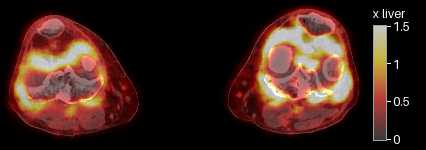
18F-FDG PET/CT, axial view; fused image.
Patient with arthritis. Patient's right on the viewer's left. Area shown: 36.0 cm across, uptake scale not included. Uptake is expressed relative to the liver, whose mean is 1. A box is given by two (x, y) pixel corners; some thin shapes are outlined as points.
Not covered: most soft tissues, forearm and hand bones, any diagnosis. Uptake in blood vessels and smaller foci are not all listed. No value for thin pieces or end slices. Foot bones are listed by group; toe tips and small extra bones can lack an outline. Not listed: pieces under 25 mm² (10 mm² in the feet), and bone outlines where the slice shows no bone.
At or near the knees.
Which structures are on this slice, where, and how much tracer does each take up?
[{"structure": "left femur", "location": "(268, 44)-(294, 71) and (321, 53)-(343, 81)"}, {"structure": "right femur", "location": "(79, 52)-(96, 71)"}, {"structure": "left patella", "location": "(298, 12)-(334, 34)", "uptake": "mean uptake 0.2 times the liver's"}, {"structure": "right patella", "location": "(39, 18)-(62, 32)"}, {"structure": "left tibia", "location": "(264, 62)-(337, 98)", "uptake": "mean uptake 0.3 times the liver's"}, {"structure": "right tibia", "location": "(25, 62)-(102, 103)", "uptake": "mean uptake 0.2 times the liver's away from the focus"}]
Focal uptake in the left knee region, next to the left tibia, at (306, 59)-(352, 104): peak over 1.5 x liver, where the scale ends. An area of increased uptake lies in the left knee region, next to the left femur, covering (259, 19)-(344, 71); peak over 1.5 x liver, where the scale ends. A focus of increased uptake lies in the left knee region, next to the left tibia, at (257, 71)-(290, 106); peak over 1.5 x liver, where the scale ends. An area of increased uptake lies in the right knee region, next to the right tibia, covering (14, 40)-(97, 111); peak over 1.5 x liver, where the scale ends. Focal uptake in the right knee region, next to the right tibia, at (79, 96)-(101, 106): peak over 1.5 x liver, where the scale ends. There is a focus of increased uptake at the edge of the right tibia (peak uptake 1.0 times the liver's mean), at (98, 69)-(105, 83). A blood vessel, other physiologic uptake, inflammation or a lesion can look like this.